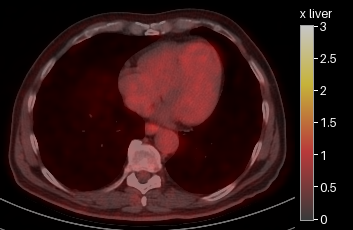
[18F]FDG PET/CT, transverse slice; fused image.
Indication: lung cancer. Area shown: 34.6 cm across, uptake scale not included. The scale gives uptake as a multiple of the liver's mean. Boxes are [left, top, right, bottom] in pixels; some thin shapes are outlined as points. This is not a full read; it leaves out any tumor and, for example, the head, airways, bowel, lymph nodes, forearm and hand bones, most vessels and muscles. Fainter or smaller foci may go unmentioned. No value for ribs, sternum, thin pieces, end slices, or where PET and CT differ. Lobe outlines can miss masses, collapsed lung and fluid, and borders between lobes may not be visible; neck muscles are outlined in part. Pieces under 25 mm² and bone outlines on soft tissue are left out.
Chest.
Anatomy and uptake:
Lower lobe of the left lung: [166, 99, 261, 192]; about 0.2 x liver
Lower lobe of the right lung: [34, 75, 144, 189]; about 0.3 x liver
Middle lobe of the right lung: [49, 34, 155, 85]; about 0.2 x liver
Upper lobe of the left lung: outline 198,27 217,32 235,45 258,82 260,98 241,98 218,104 225,85 225,54 200,31 193,31; about 0.1 x liver
Heart muscle: outline 194,42 204,42 216,50 221,62 222,78 213,109 199,121 186,122 181,117 198,112 211,95 215,79 211,55 200,47 191,49 165,97 161,92 161,85 182,50
Left atrium: [152, 100, 180, 121]
Right atrium: [118, 63, 159, 112]; about 0.7 x liver
Left ventricle: [166, 48, 214, 116]; about 0.8 x liver
Right ventricle: [138, 42, 189, 87]; about 0.7 x liver
Aorta: [155, 129, 178, 153]; about 0.8 x liver
Left paraspinal muscles: [148, 191, 188, 209]; about 0.3 x liver
Right paraspinal muscles: [99, 188, 139, 208]; about 0.3 x liver
Sternum: [146, 24, 158, 34]
Vertebrae (parts of three levels): [128, 145, 160, 172] and [128, 174, 136, 180] and [150, 176, 157, 180] and [127, 179, 159, 193] and [142, 197, 145, 204]
Right ribs: [74, 37, 81, 42] and [41, 60, 53, 77] and [28, 95, 34, 111] and [31, 135, 37, 153] and [42, 168, 66, 191] and [105, 168, 128, 190]
Left ribs: [250, 62, 262, 82] and [262, 102, 268, 122] and [251, 142, 261, 165] and [202, 184, 234, 200]